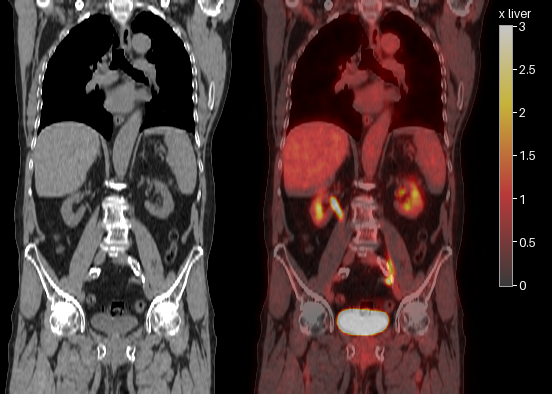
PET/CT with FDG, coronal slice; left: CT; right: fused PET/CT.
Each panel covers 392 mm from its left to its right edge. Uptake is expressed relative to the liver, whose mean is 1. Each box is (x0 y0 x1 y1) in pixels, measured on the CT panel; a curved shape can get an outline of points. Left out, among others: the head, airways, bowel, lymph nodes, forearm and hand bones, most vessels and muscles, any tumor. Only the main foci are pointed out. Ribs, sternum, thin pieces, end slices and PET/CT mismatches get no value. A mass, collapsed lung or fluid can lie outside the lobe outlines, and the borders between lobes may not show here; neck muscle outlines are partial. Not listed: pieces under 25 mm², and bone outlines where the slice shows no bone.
The plane lies in the middle of the trunk.
Anatomy and uptake:
Left adrenal: (141 150 144 158)
Right adrenal: (95 147 99 158)
Bladder: (91 313 136 330); peak above the display maximum of 3 x liver
Left kidney: (145 178 173 218); about 1.2 x liver
Right kidney: (60 194 85 227); about 1.4 x liver
Liver: (34 122 99 196); mean uptake on this slice 1.0 times the whole liver's mean
Lower lobe of the left lung: (140 75 193 133); about 0.2 x liver
Lower lobe of the right lung: (39 84 112 137); about 0.2 x liver
Middle lobe of the right lung: (76 81 85 90)
Upper lobe of the left lung: (131 13 190 80); about 0.2 x liver
Upper lobe of the right lung: (43 16 113 90); about 0.2 x liver
Spleen: (144 125 196 193); about 0.7 x liver
Left atrium: (106 88 133 112); about 0.8 x liver
Aorta: (113 109 141 177) and (133 34 150 52); about 0.8 x liver
Left iliac artery: outline 128,256 132,256 132,259 138,263 141,274 146,278 148,285 146,290 144,290 141,275 135,274 134,269 129,265
Right iliac artery: (86 269 99 277) and (77 285 81 293)
Left iliac vein: (113 253 127 265) and (145 288 152 299)
Right common iliac vein: (94 250 105 265)
Right iliac vein: (78 294 83 299)
Pulmonary artery: (89 72 116 87) and (136 59 155 80); about 0.7 x liver
Left gluteus medius: (194 263 204 305); about 0.3 x liver
Right gluteus medius: (20 266 31 309); about 0.3 x liver
Left gluteus minimus: (186 269 196 315); about 0.4 x liver
Right gluteus minimus: (31 266 41 312); about 0.3 x liver
Left iliopsoas muscle: outline 136,225 141,225 142,228 145,228 151,238 157,250 164,278 170,272 174,272 176,275 187,256 184,268 179,272 173,284 170,285 165,293 160,293 159,296 153,296 148,284 139,255 and (172 325 188 355); about 0.4 x liver
Right iliopsoas muscle: outline 91,216 95,216 96,240 94,252 86,274 79,281 73,296 69,296 68,293 63,293 51,280 43,268 42,260 58,278 66,278 70,271 73,256 and (43 335 55 352); about 0.3 x liver
Left iliac bone and acetabulum: outline 194,247 201,247 202,252 190,266 185,287 177,300 177,309 164,309 151,322 150,330 146,330 147,313 151,303 161,294 166,294 175,284 186,263 189,262 189,256 192,256 193,253 195,255 196,250; about 0.4 x liver
Left ischiopubic ramus: (126 344 135 362)
Right iliac bone and acetabulum: outline 28,244 33,244 36,247 39,262 55,287 62,291 63,294 69,294 70,297 73,297 80,306 84,319 83,330 80,327 81,322 77,321 74,315 70,315 69,312 54,312 51,309 51,300 48,299 45,293 39,272 34,263 27,259 25,255; about 0.2 x liver
Right pubis: (98 344 105 359)
Left clavicle: (161 0 168 5)
Right clavicle: (76 3 82 8)
Left femur: (154 306 179 334); about 0.2 x liver
Right femur: (50 306 77 334); about 0.1 x liver
Left humerus: (198 0 223 15); about 0.2 x liver
Right humerus: (37 0 49 8)
Left scapula: (209 84 213 105)
Vertebrae (parts of 7 levels): (111 0 129 2) and (112 3 130 15) and (115 16 127 21) and (109 197 123 202) and (105 203 126 224) and (106 225 130 243) and (103 244 123 255); about 0.5 x liver
Right ribs: (78 13 88 21) and (59 31 68 40) and (43 63 46 71) and (39 75 42 83) and (37 88 41 96) and (37 100 42 108) and (34 119 39 127) and (32 138 35 149) and (29 159 31 168)
Left ribs: (149 6 164 18) and (173 28 179 37) and (184 44 188 49) and (190 56 193 62) and (192 69 196 74) and (192 81 196 90) and (192 94 196 102) and (194 109 197 121) and (195 134 199 146) and (199 163 202 171) and (197 191 200 199)
On PET there is increased uptake at (151 191 153 193), (157 203 159 209) and (165 191 167 196), in or next to the left kidney (brightest of these: up to 2.2 x liver). On PET there is increased uptake at (67 203 72 215) and (81 197 92 218), in or next to the right kidney (brightest of these: peak above the display maximum of 3 x liver).
Further areas of uptake in the abdomen or pelvis: (137 278 141 284) and (139 260 142 271); brightest of these: up to 2.9 x liver.